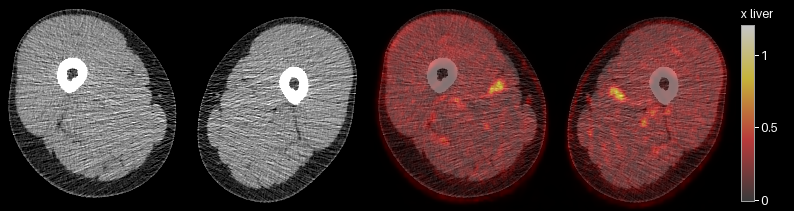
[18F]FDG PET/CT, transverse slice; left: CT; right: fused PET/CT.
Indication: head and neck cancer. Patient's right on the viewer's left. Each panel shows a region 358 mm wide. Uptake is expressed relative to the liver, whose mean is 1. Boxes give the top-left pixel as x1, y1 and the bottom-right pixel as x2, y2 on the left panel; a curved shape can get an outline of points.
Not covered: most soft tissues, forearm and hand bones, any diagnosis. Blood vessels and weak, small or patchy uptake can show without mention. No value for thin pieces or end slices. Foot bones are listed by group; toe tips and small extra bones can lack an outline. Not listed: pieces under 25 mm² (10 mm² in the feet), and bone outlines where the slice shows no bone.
Thigh level.
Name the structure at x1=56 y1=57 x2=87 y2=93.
Right femur, mean uptake 0.1 times the liver's.
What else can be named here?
Left femur: x1=279 y1=66 x2=308 y2=104; mean uptake 0.1 times the liver's